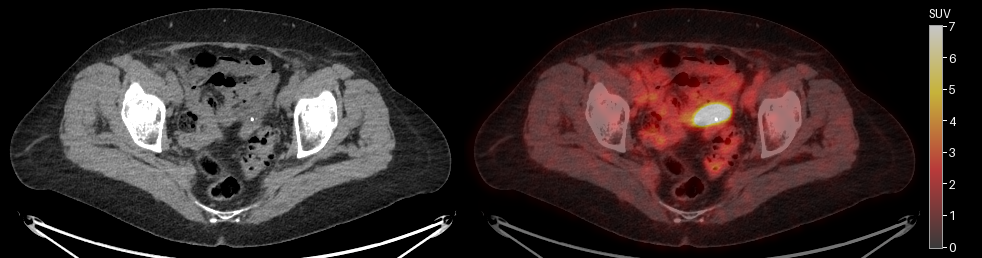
FDG PET/CT, axial view; CT on the left, PET fused with CT on the right.
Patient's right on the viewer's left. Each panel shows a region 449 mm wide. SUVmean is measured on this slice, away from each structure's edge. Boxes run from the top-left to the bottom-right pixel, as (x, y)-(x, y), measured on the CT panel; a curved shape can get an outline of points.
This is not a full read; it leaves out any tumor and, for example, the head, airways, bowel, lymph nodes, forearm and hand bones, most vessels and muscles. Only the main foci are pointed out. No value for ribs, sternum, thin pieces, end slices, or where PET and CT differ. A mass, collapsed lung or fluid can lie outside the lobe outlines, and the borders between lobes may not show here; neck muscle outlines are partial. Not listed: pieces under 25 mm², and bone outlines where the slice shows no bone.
Pelvis.
The left external iliac or femoral artery is at (290, 75)-(299, 85). Right external iliac or femoral artery: (165, 72)-(176, 83). The left external iliac or femoral vein is at (279, 84)-(292, 107). The right external iliac or femoral vein is at (171, 83)-(182, 104). Left gluteus maximus outline (388, 149) (388, 161) (379, 171) (325, 187) (276, 217) (251, 218) (257, 208) (300, 176) (317, 168): SUVmean about 0.7. Right gluteus maximus, outline (68, 134) (161, 172) (197, 208) (199, 217) (190, 218) (126, 181) (77, 164) (67, 153), SUVmean about 0.8. The left gluteus medius is at (341, 93)-(390, 157), SUVmean about 0.9. Right gluteus medius (64, 77)-(104, 143): SUVmean about 0.8. The left gluteus minimus is at outline (349, 89) (358, 99) (356, 123) (336, 148) (323, 153) (344, 113) (345, 94), SUVmean about 0.8. Right gluteus minimus, (100, 82)-(131, 142), SUVmean about 0.9. Left iliopsoas (295, 68)-(338, 97): SUVmean about 1.1. Right iliopsoas (125, 61)-(168, 100): SUVmean about 1.0. Left ilium and acetabulum, (294, 91)-(337, 157), SUVmean about 1.1. Right ilium and acetabulum (122, 83)-(164, 151): SUVmean about 1.1. Coccyx or lowest sacrum at (201, 206)-(247, 221).
Further areas of uptake in the abdomen or pelvis: (226, 102)-(267, 126); peak over SUV 7, where the scale ends.